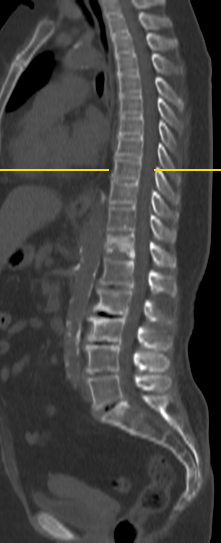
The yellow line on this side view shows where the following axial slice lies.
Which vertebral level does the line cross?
The line crosses the T9 vertebral body.
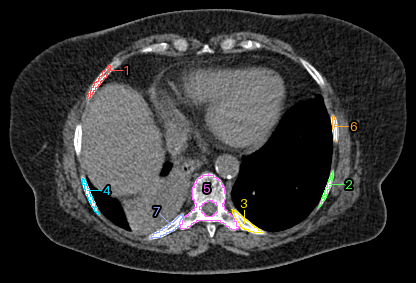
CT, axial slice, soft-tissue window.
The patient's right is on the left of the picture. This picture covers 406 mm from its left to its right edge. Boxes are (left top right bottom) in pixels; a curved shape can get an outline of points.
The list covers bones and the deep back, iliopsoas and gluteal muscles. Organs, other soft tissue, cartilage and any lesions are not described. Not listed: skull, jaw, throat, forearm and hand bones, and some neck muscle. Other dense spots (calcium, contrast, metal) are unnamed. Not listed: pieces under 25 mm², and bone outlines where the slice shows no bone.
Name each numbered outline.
1: right rib 6
2: left rib 8
3: left rib 9
4: right rib 8
5: T9
6: left rib 7
7: right rib 9
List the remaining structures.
Part of T8: (208 224 215 235)
Left rib 6: (302 61 323 84)
Right rib 7: (74 125 80 154)
Left paraspinal muscles: (216 227 255 246)
Right paraspinal muscles: (164 225 207 249)